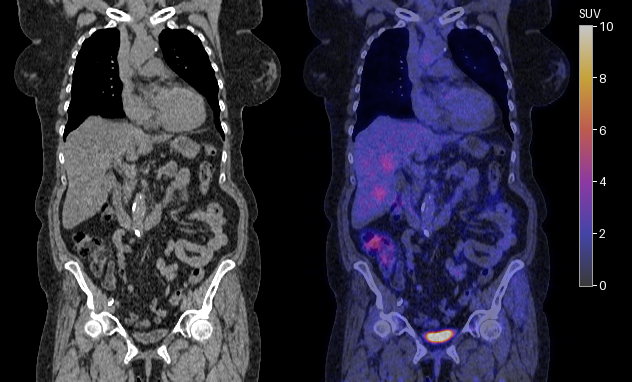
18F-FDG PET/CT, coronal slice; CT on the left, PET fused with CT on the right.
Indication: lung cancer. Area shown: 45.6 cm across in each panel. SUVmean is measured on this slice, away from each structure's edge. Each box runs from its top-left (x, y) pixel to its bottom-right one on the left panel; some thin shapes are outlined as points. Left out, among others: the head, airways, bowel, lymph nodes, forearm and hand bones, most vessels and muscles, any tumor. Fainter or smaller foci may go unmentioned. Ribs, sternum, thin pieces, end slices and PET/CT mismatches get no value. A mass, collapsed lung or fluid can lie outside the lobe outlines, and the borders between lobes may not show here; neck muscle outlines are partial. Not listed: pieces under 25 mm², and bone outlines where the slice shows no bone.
The plane lies in the middle of the trunk.
| Structure | Location | Uptake |
|---|---|---|
| urinary bladder | (133, 330) to (166, 342) | peak above SUV 10, the top of the scale |
| gallbladder | (104, 174) to (113, 188) | SUVmean 1.3, below the liver |
| liver | (62, 116) to (170, 229) | SUVmean 2.3 away from the focus |
| right lower lobe | outline (76, 103) (89, 103) (101, 114) (111, 117) (103, 117) (98, 113) (88, 113) (63, 138) (64, 127) (68, 121) (68, 107) | SUVmean 0.5, well below the liver |
| right middle lobe | (70, 81) to (122, 117) | SUVmean 0.6, well below the liver |
| left upper lobe | outline (163, 30) (186, 30) (199, 39) (200, 46) (207, 56) (216, 81) (218, 123) (221, 125) (223, 138) (215, 124) (214, 110) (206, 97) (168, 65) (159, 42) (159, 36) | SUVmean 0.6, well below the liver |
| right upper lobe | (73, 28) to (119, 83) | SUVmean 0.5, well below the liver |
| pancreas | (157, 161) to (176, 179) and (123, 178) to (136, 201) | SUVmean 1.4, below the liver |
| stomach | (170, 135) to (200, 158) | SUVmean 1.0, below the liver |
| left thyroid lobe | (142, 2) to (144, 14) | - |
| right thyroid lobe | (137, 2) to (141, 14) | - |
| myocardium | outline (172, 84) (189, 86) (202, 97) (206, 115) (203, 123) (196, 128) (170, 130) (157, 121) (156, 114) (158, 110) (162, 117) (173, 125) (193, 124) (200, 115) (195, 97) (186, 91) (168, 91) | SUVmean 1.2, below the liver |
| left atrium | (158, 90) to (166, 98) | - |
| right atrium | (121, 88) to (153, 124) | SUVmean 1.8, below the liver |
| left ventricle | (156, 92) to (199, 124) | SUVmean 1.7, below the liver |
| aorta | (130, 37) to (156, 65) and (132, 193) to (144, 235) | SUVmean 1.9, below the liver |
| left external iliac artery | (182, 296) to (185, 300) | - |
| right external iliac artery | (109, 298) to (113, 304) | - |
| left external iliac or femoral vein | (180, 301) to (186, 310) | - |
| right external iliac or femoral vein | (109, 305) to (114, 312) | - |
| inferior vena cava | (135, 129) to (141, 132) | - |
| portal and splenic vein | (114, 155) to (136, 177) and (156, 172) to (161, 179) | - |
| pulmonary artery | (139, 58) to (162, 76) | SUVmean 1.6, below the liver |
| left gluteus medius | (226, 279) to (238, 312) | SUVmean 1.6 |
| left gluteus minimus | (214, 277) to (230, 319) | SUVmean 1.6 |
| right gluteus minimus | (69, 275) to (78, 300) | - |
| left iliopsoas | outline (215, 268) (214, 280) (208, 286) (200, 306) (189, 308) (186, 302) (187, 294) (202, 285) and (205, 331) to (219, 360) | SUVmean 1.1 |
| right iliopsoas | (85, 277) to (106, 312) and (76, 335) to (92, 353) | SUVmean 1.1 |
| left ilium and acetabulum | outline (227, 258) (232, 260) (233, 267) (221, 275) (211, 298) (211, 306) (207, 314) (201, 315) (196, 320) (191, 332) (189, 331) (189, 336) (188, 334) (184, 336) (181, 332) (171, 332) (184, 311) (189, 309) (201, 310) (206, 292) (215, 280) (220, 264) | SUVmean 1.6 |
| left pubic bone | (156, 345) to (169, 362) | - |
| right hip bone | outline (105, 311) (118, 320) (122, 329) (127, 333) (130, 342) (138, 350) (138, 353) (135, 353) (127, 362) (124, 362) (124, 358) (128, 353) (128, 343) (123, 338) (123, 335) (119, 332) (105, 334) (101, 324) (99, 325) (91, 315) (91, 313) (99, 315) | SUVmean 1.6 |
| right ilium | outline (69, 260) (73, 260) (78, 264) (78, 269) (87, 291) (91, 294) (92, 308) (88, 308) (88, 296) (79, 285) (76, 277) (68, 269) (65, 269) (65, 264) | SUVmean 1.3 |
| left clavicle | (150, 7) to (174, 23) | SUVmean 1.0 |
| right clavicle | (107, 7) to (129, 21) | SUVmean 1.3 |
| left femur | (191, 318) to (211, 340) | SUVmean 1.1 |
| right femur | (84, 318) to (100, 338) | SUVmean 1.1 |
| right ribs | (105, 21) to (115, 27) and (90, 28) to (94, 35) and (79, 37) to (83, 44) and (72, 52) to (77, 57) and (69, 67) to (73, 74) and (67, 84) to (70, 93) and (64, 101) to (68, 111) and (60, 125) to (63, 134) and (60, 154) to (62, 162) and (62, 176) to (64, 183) | - |
| left ribs | (168, 22) to (176, 29) and (187, 26) to (193, 33) and (198, 34) to (203, 40) and (204, 47) to (210, 55) and (211, 64) to (216, 70) and (217, 81) to (221, 89) and (218, 101) to (223, 111) and (222, 122) to (226, 132) and (222, 152) to (225, 162) and (219, 174) to (224, 183) | - |
There is a focus of increased uptake in the liver (peak SUV 4.3 in this picture), at (95, 161) to (100, 169).
There is increased uptake outside the named organs at (79, 238) to (92, 248) (peak SUV 4.9 in this picture).